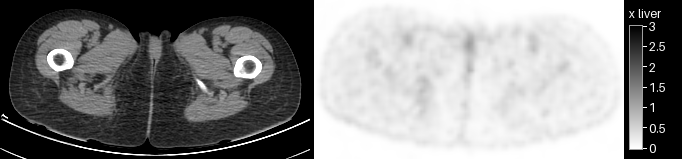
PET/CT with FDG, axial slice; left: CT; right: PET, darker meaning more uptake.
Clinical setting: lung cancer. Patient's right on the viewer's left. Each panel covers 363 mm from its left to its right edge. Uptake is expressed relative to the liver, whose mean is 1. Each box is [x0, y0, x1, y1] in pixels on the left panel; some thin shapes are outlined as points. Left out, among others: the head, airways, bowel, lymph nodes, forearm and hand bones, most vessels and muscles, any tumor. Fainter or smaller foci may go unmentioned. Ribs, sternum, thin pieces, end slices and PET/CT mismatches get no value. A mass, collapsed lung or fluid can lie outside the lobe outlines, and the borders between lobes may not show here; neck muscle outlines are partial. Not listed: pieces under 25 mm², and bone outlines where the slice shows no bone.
Upper thighs.
Anatomy and uptake:
Left gluteus maximus: [186, 92, 246, 121]; mean uptake 0.2 times the liver's
Right gluteus maximus: [60, 88, 111, 114]; mean uptake 0.3 times the liver's
Left inferior pubic (ischiopubic) ramus and ischium: [196, 80, 206, 91]
Left femur: [233, 55, 261, 78]; mean uptake 0.5 times the liver's
Right femur: [47, 49, 73, 71]; mean uptake 0.5 times the liver's